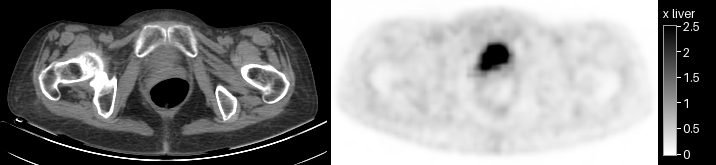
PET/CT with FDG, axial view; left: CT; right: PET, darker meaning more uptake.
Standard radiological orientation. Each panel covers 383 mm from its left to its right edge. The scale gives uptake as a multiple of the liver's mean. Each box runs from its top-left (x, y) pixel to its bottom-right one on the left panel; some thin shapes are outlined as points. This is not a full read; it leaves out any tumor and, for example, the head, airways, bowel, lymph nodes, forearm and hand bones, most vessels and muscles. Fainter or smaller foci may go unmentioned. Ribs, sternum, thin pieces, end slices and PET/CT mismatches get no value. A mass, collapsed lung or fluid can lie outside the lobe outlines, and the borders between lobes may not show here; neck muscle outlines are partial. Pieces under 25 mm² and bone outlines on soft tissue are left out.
Pelvic level.
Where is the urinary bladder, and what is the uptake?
At (146, 46) to (179, 68); peak above 2.5 times the liver's mean, the top of the scale.
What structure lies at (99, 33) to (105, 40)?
Right femoral artery.
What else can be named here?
Left femoral artery: (226, 37) to (231, 42)
Left ischium: (215, 86) to (236, 120); mean uptake 0.3 times the liver's
Right ischium: (92, 77) to (116, 117); mean uptake 0.4 times the liver's
Left iliopsoas: (237, 41) to (259, 59); mean uptake 0.3 times the liver's
Left pubic bone: (168, 24) to (197, 57); mean uptake 0.5 times the liver's
Right iliopsoas: (71, 34) to (94, 49); mean uptake 0.3 times the liver's
Left gluteus maximus: (186, 106) to (279, 135); mean uptake 0.3 times the liver's
Right pubic bone: (135, 24) to (165, 57); mean uptake 0.6 times the liver's
Right gluteus maximus: outline (58, 101) (79, 105) (103, 120) (129, 120) (142, 124) (149, 132) (141, 135) (109, 130) (59, 115) (47, 106) (48, 102); mean uptake 0.3 times the liver's
Right femoral vein: (106, 35) to (111, 40)
Right femur: (39, 52) to (104, 99); mean uptake 0.3 times the liver's
Left femur: (241, 63) to (288, 103); mean uptake 0.2 times the liver's